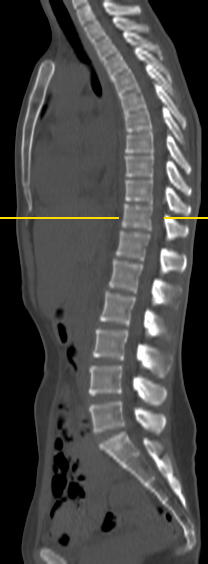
Sagittal CT along the spine; the yellow line, broken over the vertebra, marks the level of the next picture.
The line runs through the body of T11.
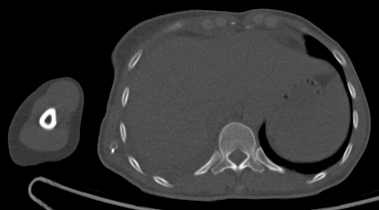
Transverse CT slice, bone window.
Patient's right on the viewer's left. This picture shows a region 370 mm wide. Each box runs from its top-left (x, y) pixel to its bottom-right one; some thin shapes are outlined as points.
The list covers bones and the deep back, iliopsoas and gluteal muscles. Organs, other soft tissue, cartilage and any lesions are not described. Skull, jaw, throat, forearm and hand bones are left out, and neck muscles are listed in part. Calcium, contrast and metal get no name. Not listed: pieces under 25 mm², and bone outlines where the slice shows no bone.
T11 vertebra at (212, 122) to (264, 174). Left 6th rib at (334, 51) to (345, 66). Left 7th rib: (348, 82) to (354, 98). The left 8th rib is at (354, 111) to (357, 129). Left 9th rib: (340, 143) to (351, 164). Left 10th rib at (306, 173) to (325, 183). The left 11th rib is at (256, 147) to (284, 172). The right 5th rib is at (167, 23) to (179, 30). Right 6th rib at (127, 51) to (140, 70). The right 7th rib is at (121, 88) to (128, 107). The right 8th rib is at (120, 123) to (125, 142). The right 9th rib is at (129, 157) to (143, 173). Right 10th rib: (154, 176) to (173, 186). Right 11th rib at (194, 151) to (218, 175). Right humerus at (39, 107) to (56, 130). Left deep back muscles at (243, 171) to (293, 190). Right deep back muscles at (192, 171) to (234, 189).